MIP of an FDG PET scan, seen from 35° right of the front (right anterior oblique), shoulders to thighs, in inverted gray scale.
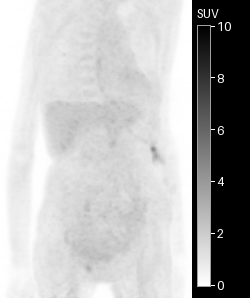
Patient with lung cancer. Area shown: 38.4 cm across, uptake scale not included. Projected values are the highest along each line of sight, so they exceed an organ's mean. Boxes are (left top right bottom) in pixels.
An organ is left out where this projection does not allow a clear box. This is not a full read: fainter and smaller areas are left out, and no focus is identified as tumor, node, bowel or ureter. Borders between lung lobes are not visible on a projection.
The heart is at (92 54 154 108), peak SUV 2.5 in this picture. Liver (45 99 147 157): projected value about SUV 2.0. Right kidney, (51 116 86 154), peak SUV 2.8 in this picture.